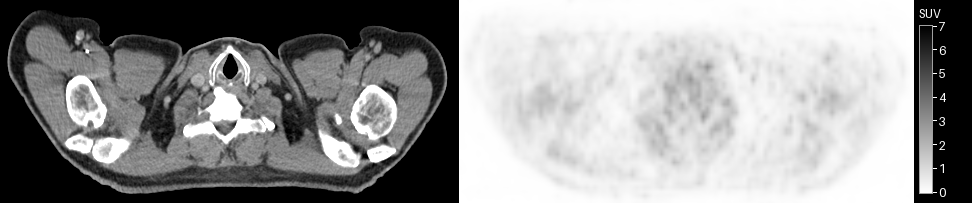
FDG PET/CT, transverse slice; CT on the left, PET in inverted gray scale on the right.
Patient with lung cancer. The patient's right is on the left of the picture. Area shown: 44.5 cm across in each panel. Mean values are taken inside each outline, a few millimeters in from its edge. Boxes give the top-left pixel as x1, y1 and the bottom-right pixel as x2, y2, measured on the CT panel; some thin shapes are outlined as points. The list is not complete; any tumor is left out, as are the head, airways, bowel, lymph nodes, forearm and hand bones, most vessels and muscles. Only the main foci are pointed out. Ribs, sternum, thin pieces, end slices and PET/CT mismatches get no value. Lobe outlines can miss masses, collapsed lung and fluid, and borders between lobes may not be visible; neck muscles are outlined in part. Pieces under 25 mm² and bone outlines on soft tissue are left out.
Lower neck and top of the chest.
Left paraspinal muscles, x1=233 y1=135 x2=261 y2=162, mean SUV 1.0. Right paraspinal muscles, x1=190 y1=137 x2=218 y2=162, mean SUV 1.4. Left clavicle, x1=319 y1=130 x2=358 y2=166, mean SUV 0.9. Right clavicle x1=93 y1=138 x2=131 y2=162: mean SUV 1.0. Left humerus, x1=350 y1=85 x2=396 y2=141, mean SUV 1.0. Right humerus, x1=66 y1=75 x2=105 y2=130, mean SUV 1.3. The left scapula is at x1=367 y1=144 x2=394 y2=162 and x1=335 y1=114 x2=340 y2=123, mean SUV 0.4. The right scapula is at x1=66 y1=131 x2=94 y2=152, mean SUV 0.6. Vertebrae (parts of two levels) x1=207 y1=88 x2=241 y2=119 and outline 244,118 260,120 264,130 236,131 226,142 214,131 201,131 192,136 185,136 184,133 187,125 211,123 219,135 226,137 232,133 236,123: mean SUV 1.5. Left rib: x1=261 y1=118 x2=274 y2=128.